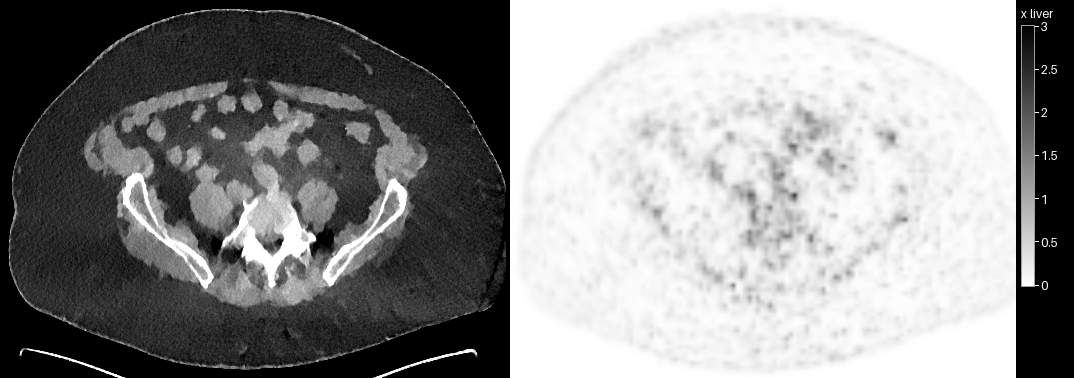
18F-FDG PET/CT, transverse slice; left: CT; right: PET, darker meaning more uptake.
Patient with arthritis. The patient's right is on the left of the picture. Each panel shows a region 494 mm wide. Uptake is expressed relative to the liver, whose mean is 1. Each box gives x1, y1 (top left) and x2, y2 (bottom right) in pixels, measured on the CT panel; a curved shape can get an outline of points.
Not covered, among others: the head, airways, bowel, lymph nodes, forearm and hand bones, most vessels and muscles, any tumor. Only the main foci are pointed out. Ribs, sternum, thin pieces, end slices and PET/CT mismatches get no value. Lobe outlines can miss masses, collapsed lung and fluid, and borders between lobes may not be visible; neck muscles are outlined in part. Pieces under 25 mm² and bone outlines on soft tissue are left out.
Pelvic level.
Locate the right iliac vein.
At x1=229 y1=190 x2=245 y2=203.
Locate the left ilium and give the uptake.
Outline 393,176 406,192 403,212 359,249 334,283 327,285 322,280 322,272 341,247 360,238 375,223 388,180; mean uptake 0.4 times the liver's.
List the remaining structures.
Right iliacus: outline 152,193 159,201 164,220 168,224 190,228 196,237 196,243 186,243 168,232 152,206; mean uptake 0.3 times the liver's
Right iliac artery: x1=228 y1=181 x2=241 y2=189
Right gluteus medius: outline 128,214 160,244 181,257 193,273 193,280 175,277 129,250 121,238; mean uptake 0.2 times the liver's
Left deep back muscles: x1=278 y1=265 x2=319 y2=301; mean uptake 0.3 times the liver's
Left iliacus: outline 380,187 381,203 371,223 340,240 339,236 343,230 359,224 365,218 369,204
Left gluteus medius: outline 397,219 402,219 402,235 396,247 388,255 377,256 354,272 346,272 349,262; mean uptake 0.2 times the liver's
Right deep back muscles: x1=215 y1=261 x2=264 y2=303; mean uptake 0.4 times the liver's
Left iliac vein: x1=262 y1=182 x2=291 y2=201
Left psoas: x1=298 y1=182 x2=334 y2=223; mean uptake 0.2 times the liver's
Left iliac artery: x1=257 y1=165 x2=281 y2=187; mean uptake 1.1 times the liver's
Right ilium: outline 137,170 145,176 146,197 163,231 205,259 212,273 208,288 203,288 179,254 155,237 124,205 126,180; mean uptake 0.5 times the liver's
Right psoas: x1=192 y1=184 x2=233 y2=226; mean uptake 0.2 times the liver's
Vertebra: x1=223 y1=198 x2=314 y2=288; mean uptake 0.7 times the liver's